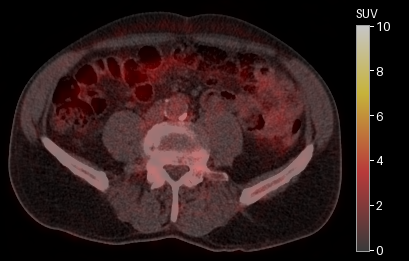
FDG PET/CT, transverse slice; PET fused with CT.
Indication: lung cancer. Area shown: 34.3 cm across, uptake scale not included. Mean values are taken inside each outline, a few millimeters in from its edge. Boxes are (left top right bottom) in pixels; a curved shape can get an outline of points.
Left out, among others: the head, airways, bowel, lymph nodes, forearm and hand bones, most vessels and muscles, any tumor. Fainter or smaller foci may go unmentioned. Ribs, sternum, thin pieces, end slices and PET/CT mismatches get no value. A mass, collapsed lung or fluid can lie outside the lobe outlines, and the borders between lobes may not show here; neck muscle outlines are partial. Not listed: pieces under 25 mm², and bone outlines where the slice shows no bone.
Level of the iliac crests.
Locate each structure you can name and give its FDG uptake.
Aorta, (164 97 188 117), SUVmean 1.7. Inferior vena cava: (146 106 163 120). Left deep back muscles, (183 189 234 233), SUVmean 0.7. Right deep back muscles, (112 183 169 230), SUVmean 0.6. The left psoas is at (201 112 240 162), SUVmean 0.8. The right psoas is at (102 112 143 160), SUVmean 0.7. Left ilium, outline 310,143 312,154 303,170 254,202 241,205 239,197 244,189 282,172, SUVmean 1.2. Right ilium outline 42,135 79,163 103,172 108,178 108,188 99,190 85,177 59,162 42,143: SUVmean 1.0. The vertebrae (parts of two levels) are at outline 163,123 173,127 182,127 185,131 180,133 170,131 159,137 158,140 144,145 152,127 and outline 169,149 189,152 205,149 208,152 206,166 228,177 226,180 203,177 197,183 191,180 181,183 177,187 175,220 172,220 172,186 162,176 147,179 144,168 152,160 152,154 and (153 178 163 186), SUVmean 1.7.